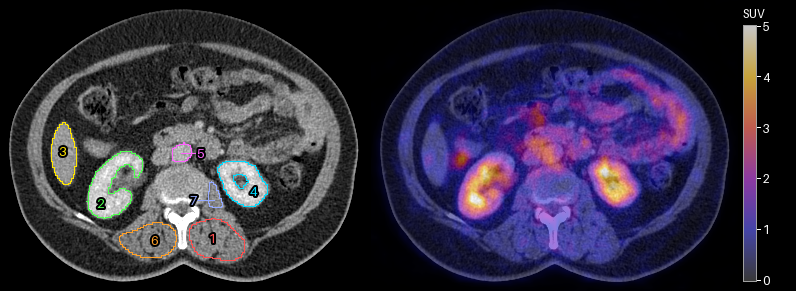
PET/CT with FDG, axial view; CT on the left, PET fused with CT on the right.
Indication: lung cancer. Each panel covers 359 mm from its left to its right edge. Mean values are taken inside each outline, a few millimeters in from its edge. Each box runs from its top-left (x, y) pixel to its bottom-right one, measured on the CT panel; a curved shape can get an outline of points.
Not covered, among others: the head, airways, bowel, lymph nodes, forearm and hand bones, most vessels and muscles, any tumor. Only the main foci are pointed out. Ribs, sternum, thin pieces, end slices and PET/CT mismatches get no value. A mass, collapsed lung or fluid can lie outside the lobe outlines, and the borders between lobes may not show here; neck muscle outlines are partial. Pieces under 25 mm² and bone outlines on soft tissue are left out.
Abdominal level.
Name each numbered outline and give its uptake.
1: left deep back muscles, SUVmean 0.9
2: right kidney, SUVmean 3.1
3: liver
4: left kidney, SUVmean 3.1
5: aorta, SUVmean 2.6
6: right deep back muscles, SUVmean 0.8
7: left psoas
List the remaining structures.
Pancreas: (165, 124) to (190, 129)
Inferior vena cava: (152, 147) to (171, 164); SUVmean 2.0
Right psoas: (143, 185) to (155, 210)
Vertebrae (parts of two levels): (193, 207) to (199, 215) and (164, 209) to (168, 217) and (169, 213) to (194, 248)
Right rib: (74, 213) to (90, 221)
On PET there is increased uptake at (228, 166) to (245, 178), (236, 180) to (251, 192) and (241, 193) to (247, 197), in or next to the left kidney (brightest of these: peak above SUV 5, the top of the scale). On PET there is increased uptake at (98, 190) to (112, 205) and (111, 167) to (118, 181), in or next to the right kidney (highest among them: peak above SUV 5, the top of the scale).